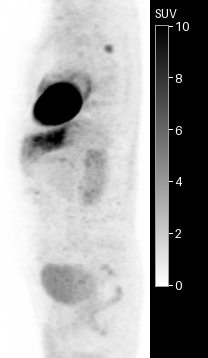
MIP of an FDG PET scan, lateral view, front of the body on the left, shoulders to thighs, in inverted gray scale.
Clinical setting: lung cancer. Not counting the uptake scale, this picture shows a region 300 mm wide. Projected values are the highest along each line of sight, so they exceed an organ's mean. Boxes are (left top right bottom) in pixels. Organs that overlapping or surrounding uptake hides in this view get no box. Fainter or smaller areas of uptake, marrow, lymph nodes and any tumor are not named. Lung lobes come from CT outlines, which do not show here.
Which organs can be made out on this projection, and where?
Heart, (30 68 96 129), peak above SUV 10, the top of the scale. Stomach, (20 119 92 175), peak above SUV 10, the top of the scale. Urinary bladder (40 266 96 309): peak SUV 5.0 in this picture. Kidney region, (76 138 114 208), peak SUV 5.0 in this picture.
Focal uptake at the level of the chest, at (102 43 113 54): peak SUV 6.4 in this picture.